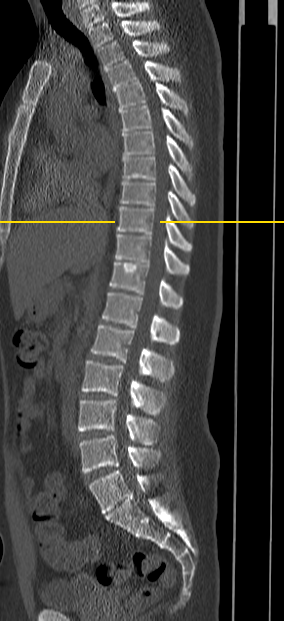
The yellow line on this side view shows where the following axial slice lies.
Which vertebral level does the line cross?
The slice is at T10.
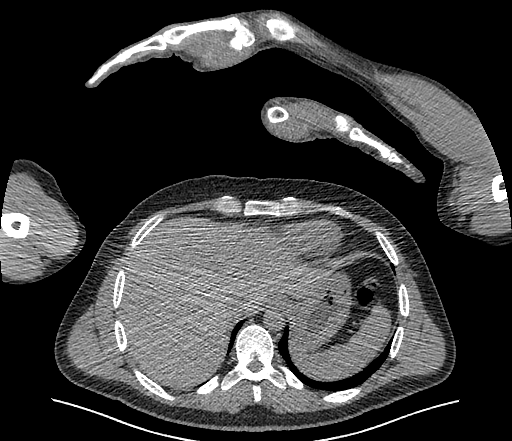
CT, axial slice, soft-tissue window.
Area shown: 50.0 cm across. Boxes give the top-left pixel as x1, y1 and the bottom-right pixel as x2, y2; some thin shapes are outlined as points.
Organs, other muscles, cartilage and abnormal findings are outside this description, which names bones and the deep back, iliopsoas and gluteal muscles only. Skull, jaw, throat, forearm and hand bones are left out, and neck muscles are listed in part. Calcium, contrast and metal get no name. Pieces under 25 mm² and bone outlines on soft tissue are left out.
Part of T9 at x1=254 y1=386 x2=259 y2=400. T10 vertebra: x1=221 y1=326 x2=285 y2=389. The left 6th rib is at x1=377 y1=233 x2=397 y2=263. Left 7th rib at x1=400 y1=284 x2=408 y2=314. Left 8th rib at x1=391 y1=327 x2=402 y2=357. Left 9th rib at x1=324 y1=389 x2=359 y2=402. Left 10th rib: x1=279 y1=366 x2=302 y2=388. Right 6th rib at x1=132 y1=217 x2=160 y2=245. Right 7th rib at x1=114 y1=272 x2=123 y2=306. Right 8th rib: x1=115 y1=321 x2=125 y2=349. The right 9th rib is at x1=135 y1=370 x2=171 y2=399. Right 10th rib at x1=198 y1=377 x2=220 y2=393. Sternum at x1=244 y1=201 x2=280 y2=214. Left humerus: x1=492 y1=176 x2=506 y2=201. The right humerus is at x1=2 y1=213 x2=29 y2=238. Left deep back muscles at x1=261 y1=383 x2=313 y2=411. Right deep back muscles at x1=203 y1=383 x2=251 y2=408.